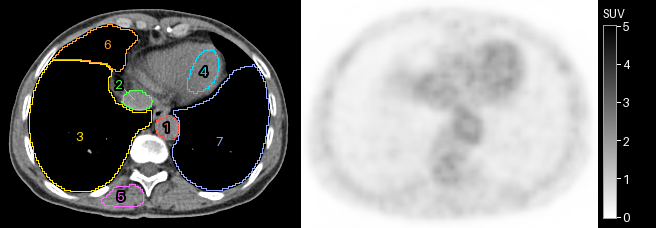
FDG PET/CT, axial slice; left: CT; right: PET, darker meaning more uptake.
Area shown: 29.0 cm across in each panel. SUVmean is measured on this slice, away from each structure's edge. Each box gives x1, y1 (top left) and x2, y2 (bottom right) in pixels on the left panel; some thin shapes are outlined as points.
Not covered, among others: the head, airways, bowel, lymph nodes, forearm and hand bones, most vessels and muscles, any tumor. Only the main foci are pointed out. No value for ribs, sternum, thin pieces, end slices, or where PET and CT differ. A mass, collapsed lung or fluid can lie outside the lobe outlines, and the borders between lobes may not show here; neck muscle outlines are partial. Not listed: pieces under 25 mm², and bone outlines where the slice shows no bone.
Chest.
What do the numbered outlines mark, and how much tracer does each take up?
1: aorta, mean SUV 1.6
2: IVC, mean SUV 1.4
3: lower lobe of the right lung, mean SUV 0.4
4: left ventricle, mean SUV 1.6
5: right paraspinal muscles, mean SUV 0.7
6: middle lobe of the right lung, mean SUV 0.3
7: lower lobe of the left lung, mean SUV 0.5
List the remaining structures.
Upper lobe of the left lung: outline 212,34 239,47 254,63 240,66 229,73 226,57 216,46
Heart muscle: outline 207,43 214,44 222,52 226,63 225,77 208,99 183,102 176,94 176,81 187,58 201,44
Right ventricle: x1=143 y1=41 x2=200 y2=86; mean SUV 1.3
Left paraspinal muscles: x1=153 y1=183 x2=198 y2=208; mean SUV 0.7
Vertebra: x1=130 y1=135 x2=168 y2=162 and x1=130 y1=172 x2=165 y2=194
Right ribs: x1=35 y1=50 x2=54 y2=77 and x1=22 y1=97 x2=29 y2=119 and x1=26 y1=138 x2=34 y2=163 and x1=46 y1=183 x2=75 y2=199 and x1=92 y1=186 x2=108 y2=196
Left ribs: x1=255 y1=60 x2=269 y2=77 and x1=269 y1=95 x2=275 y2=116 and x1=267 y1=127 x2=272 y2=148 and x1=243 y1=164 x2=260 y2=188 and x1=199 y1=192 x2=222 y2=199